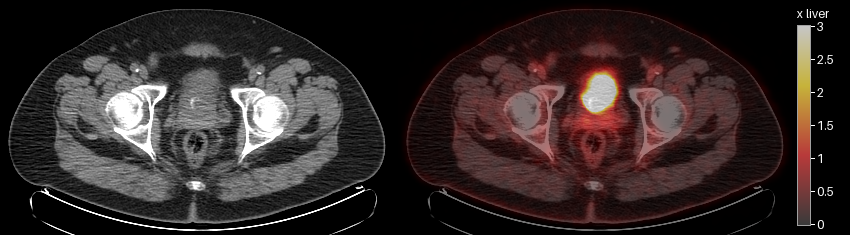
FDG PET/CT, axial slice; CT on the left, PET fused with CT on the right.
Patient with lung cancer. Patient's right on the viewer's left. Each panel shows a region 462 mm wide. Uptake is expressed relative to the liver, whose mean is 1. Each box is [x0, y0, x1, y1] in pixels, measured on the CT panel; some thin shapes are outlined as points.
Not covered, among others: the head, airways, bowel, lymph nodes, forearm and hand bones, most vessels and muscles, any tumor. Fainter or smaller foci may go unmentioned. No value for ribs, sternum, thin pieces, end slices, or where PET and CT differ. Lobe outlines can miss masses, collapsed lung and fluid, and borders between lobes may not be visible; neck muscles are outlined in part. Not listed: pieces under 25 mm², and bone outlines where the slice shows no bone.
Pelvic level.
[{"structure": "bladder", "location": "[180, 70, 219, 106]", "uptake": "peak above the display maximum of 3 x liver"}, {"structure": "left external iliac or femoral artery", "location": "[256, 66, 264, 74]"}, {"structure": "right external iliac or femoral artery", "location": "[130, 63, 138, 71]"}, {"structure": "left external iliac or femoral vein", "location": "[248, 69, 256, 81]"}, {"structure": "right external iliac or femoral vein", "location": "[138, 67, 147, 79]"}, {"structure": "left gluteus maximus", "location": "outline 329,138 335,145 333,156 301,181 234,200 226,200 220,196 219,184 226,177 248,169 288,162 315,149", "uptake": "about 0.2 x liver"}, {"structure": "right gluteus maximus", "location": "[59, 139, 171, 200]", "uptake": "about 0.2 x liver"}, {"structure": "left gluteus medius", "location": "[303, 94, 336, 143]", "uptake": "about 0.2 x liver"}, {"structure": "right gluteus medius", "location": "[57, 96, 88, 138]", "uptake": "about 0.3 x liver"}, {"structure": "left gluteus minimus", "location": "[289, 90, 311, 135]", "uptake": "about 0.2 x liver"}, {"structure": "right gluteus minimus", "location": "[83, 110, 109, 134]"}, {"structure": "left iliopsoas muscle", "location": "[258, 65, 296, 91]", "uptake": "about 0.3 x liver"}, {"structure": "right iliopsoas muscle", "location": "[100, 64, 131, 86]", "uptake": "about 0.3 x liver"}, {"structure": "left pelvic bone around the acetabulum", "location": "[231, 88, 282, 160]", "uptake": "about 0.4 x liver"}, {"structure": "right pelvic bone around the acetabulum", "location": "outline 144,85 165,87 165,93 153,106 149,134 154,153 152,158 115,130 121,126 133,125 138,120 141,106 131,91", "uptake": "about 0.5 x liver"}, {"structure": "coccyx or lowest sacrum", "location": "[191, 181, 203, 189]"}, {"structure": "left femur", "location": "[253, 95, 288, 131]", "uptake": "about 0.1 x liver"}, {"structure": "right femur", "location": "[105, 92, 142, 129]", "uptake": "about 0.2 x liver"}]